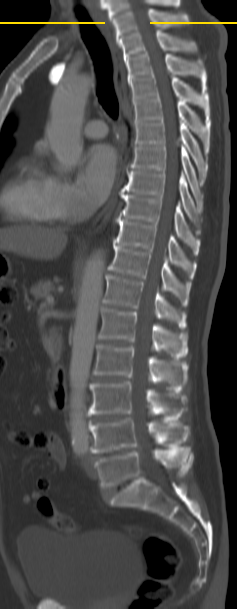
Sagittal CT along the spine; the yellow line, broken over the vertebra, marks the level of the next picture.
The slice is at T1.
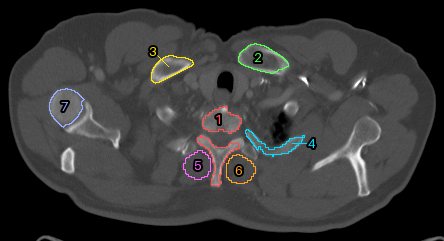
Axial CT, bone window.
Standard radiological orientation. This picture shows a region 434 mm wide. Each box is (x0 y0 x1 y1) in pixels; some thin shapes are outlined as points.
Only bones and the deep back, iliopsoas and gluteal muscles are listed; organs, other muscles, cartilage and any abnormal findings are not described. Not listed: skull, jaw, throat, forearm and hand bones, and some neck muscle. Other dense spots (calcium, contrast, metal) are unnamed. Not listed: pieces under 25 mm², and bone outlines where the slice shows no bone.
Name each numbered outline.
1: T1 vertebra
2: left clavicle
3: right clavicle
4: left 2nd rib
5: right deep back muscles
6: left deep back muscles
7: right humerus
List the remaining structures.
Part of T2: (232 138 256 159) and (182 141 196 154)
Left 1st rib: (284 98 297 113)
Right 1st rib: (157 106 175 123)
Right 2nd rib: (169 136 190 150)
Left scapula: outline 364,116 378,124 380,135 360,152 369,191 359,196 354,172 346,161 339,159 310,170 340,148 355,123
Right scapula: outline 83,101 91,107 93,118 98,123 119,131 117,149 109,140 81,139 64,128 79,116 and (61 147 76 173)